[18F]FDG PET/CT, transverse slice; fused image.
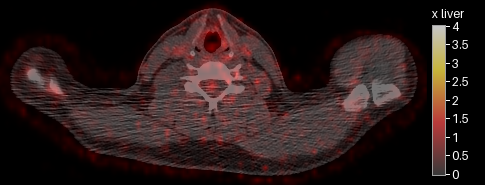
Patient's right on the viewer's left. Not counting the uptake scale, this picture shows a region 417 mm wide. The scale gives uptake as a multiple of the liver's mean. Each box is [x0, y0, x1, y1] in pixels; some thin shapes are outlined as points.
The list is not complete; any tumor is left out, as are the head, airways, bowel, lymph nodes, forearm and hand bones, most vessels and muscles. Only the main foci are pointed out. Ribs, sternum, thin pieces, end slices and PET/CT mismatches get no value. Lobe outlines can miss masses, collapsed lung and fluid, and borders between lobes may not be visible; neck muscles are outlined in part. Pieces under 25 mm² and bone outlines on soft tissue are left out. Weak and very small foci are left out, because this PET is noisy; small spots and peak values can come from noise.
Middle of the neck.
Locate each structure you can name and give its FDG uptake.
Left paraspinal muscles (part): [222, 105, 238, 129]. The right paraspinal muscles (part) are at [178, 107, 200, 129], about 0.3 x liver. Left clavicle, [342, 85, 368, 110], about 0.3 x liver. Right clavicle at [51, 81, 60, 92]. Left scapula [371, 76, 399, 104]: about 0.1 x liver. Right scapula at [28, 70, 40, 81]. The cervical vertebra is at outline 210,61 220,62 228,70 240,65 238,73 241,78 234,78 236,73 233,70 229,73 232,78 229,81 202,78 197,86 208,98 218,98 230,85 243,87 240,92 225,94 215,104 217,110 213,107 210,112 210,102 203,95 185,90 185,85 196,82 184,78 190,74 198,75 197,69 188,70 187,65 200,68, about 0.5 x liver.